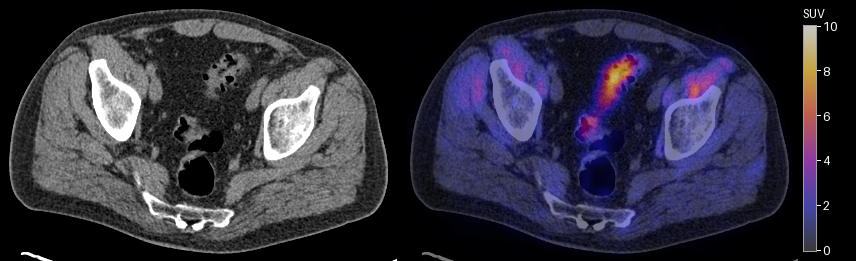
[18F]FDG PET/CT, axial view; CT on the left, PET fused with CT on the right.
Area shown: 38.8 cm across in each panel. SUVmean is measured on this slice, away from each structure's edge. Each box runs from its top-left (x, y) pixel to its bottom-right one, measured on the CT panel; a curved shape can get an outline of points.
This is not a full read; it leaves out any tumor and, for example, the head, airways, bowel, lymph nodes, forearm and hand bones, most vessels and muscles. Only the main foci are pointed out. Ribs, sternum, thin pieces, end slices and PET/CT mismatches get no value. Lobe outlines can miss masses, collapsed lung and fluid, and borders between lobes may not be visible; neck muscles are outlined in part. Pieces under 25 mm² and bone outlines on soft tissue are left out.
The slice passes through the pelvis.
Left external iliac artery at (257, 75) to (268, 88). Right iliac artery at (146, 63) to (155, 76). The left external iliac vein is at (246, 87) to (259, 110). Right iliac vein at (149, 75) to (162, 102). Left gluteus maximus, (234, 163) to (361, 231), SUVmean about 1.0. Right gluteus maximus, outline (42, 134) (62, 151) (130, 184) (141, 197) (148, 219) (142, 223) (134, 222) (98, 200) (45, 185) (35, 174) (34, 166) (35, 147), SUVmean about 0.8. The left gluteus medius is at (311, 95) to (362, 170) and (292, 164) to (301, 170), SUVmean about 1.0. Right gluteus medius (42, 64) to (82, 148): SUVmean about 1.4. Left gluteus minimus outline (329, 87) (335, 87) (339, 94) (332, 130) (312, 154) (296, 159) (316, 130): SUVmean about 1.4. Right gluteus minimus, (68, 55) to (105, 136), SUVmean about 2.3. Left iliopsoas, (263, 61) to (325, 100), SUVmean about 1.7 outside the focus. Right iliopsoas, (94, 38) to (147, 93), SUVmean about 2.3. Left ilium and acetabulum, (264, 85) to (318, 159), SUVmean about 1.2. Right ilium (89, 59) to (140, 141): SUVmean about 1.3. Sacrum (144, 192) to (232, 230): SUVmean about 0.8.
Focal uptake in the left iliopsoas, at (288, 76) to (311, 98): peak SUV 6.7 in this picture.
There is increased uptake at (198, 57) to (233, 105) and (181, 117) to (195, 133) (brightest of these: peak SUV 8.9 in this picture).